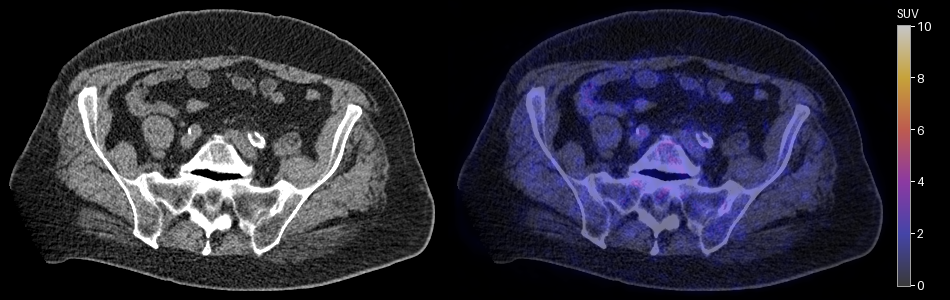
FDG PET/CT, transverse slice; CT on the left, PET fused with CT on the right.
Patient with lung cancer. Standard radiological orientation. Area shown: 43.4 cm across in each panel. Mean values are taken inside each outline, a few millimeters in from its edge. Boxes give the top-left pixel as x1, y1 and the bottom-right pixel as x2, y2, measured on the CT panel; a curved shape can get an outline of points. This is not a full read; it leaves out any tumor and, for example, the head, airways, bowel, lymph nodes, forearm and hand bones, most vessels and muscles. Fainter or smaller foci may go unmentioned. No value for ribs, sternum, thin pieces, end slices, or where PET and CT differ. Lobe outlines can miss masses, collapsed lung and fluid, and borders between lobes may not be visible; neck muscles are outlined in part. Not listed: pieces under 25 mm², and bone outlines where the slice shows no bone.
The slice passes through the pelvis.
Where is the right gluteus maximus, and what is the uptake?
At x1=74 y1=208 x2=129 y2=243; SUVmean 0.7.
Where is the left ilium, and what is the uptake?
Outline 351,103 359,107 361,113 347,134 338,166 299,205 282,230 278,243 264,252 254,252 251,230 262,224 270,216 270,211 279,206 287,192 287,182 296,188 306,187 327,169 334,139; SUVmean 1.6.
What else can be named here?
Right iliac vein: x1=180 y1=134 x2=193 y2=149
Vertebra: x1=182 y1=139 x2=250 y2=175; SUVmean 2.1
Left deep back muscles: x1=216 y1=233 x2=247 y2=255; SUVmean 0.9
Left gluteus minimus: x1=342 y1=120 x2=364 y2=164; SUVmean 0.9
Left gluteus maximus: x1=280 y1=225 x2=355 y2=259; SUVmean 0.6
Left iliac vein: x1=227 y1=130 x2=259 y2=161; SUVmean 1.9
Sacrum: x1=140 y1=171 x2=286 y2=238; SUVmean 1.7
Right psoas: x1=142 y1=116 x2=173 y2=152; SUVmean 1.2
Right gluteus medius: x1=57 y1=117 x2=130 y2=215; SUVmean 1.1
Left iliopsoas: x1=274 y1=110 x2=344 y2=182; SUVmean 0.9
Right deep back muscles: x1=165 y1=220 x2=201 y2=250; SUVmean 1.1
Right iliacus: x1=108 y1=143 x2=142 y2=175 and x1=97 y1=105 x2=110 y2=141; SUVmean 1.0
Right ilium: outline 85,87 96,88 96,135 102,152 123,176 133,180 139,176 142,187 161,214 161,232 156,237 156,247 134,235 130,200 86,135 79,109 79,94; SUVmean 1.4
Left gluteus medius: x1=290 y1=136 x2=383 y2=230; SUVmean 0.9
Right iliac artery: x1=188 y1=125 x2=199 y2=135
Left iliac artery: x1=248 y1=133 x2=266 y2=147